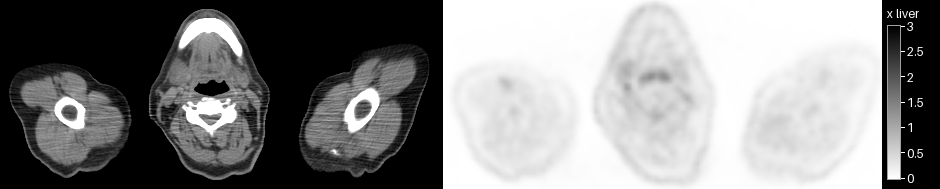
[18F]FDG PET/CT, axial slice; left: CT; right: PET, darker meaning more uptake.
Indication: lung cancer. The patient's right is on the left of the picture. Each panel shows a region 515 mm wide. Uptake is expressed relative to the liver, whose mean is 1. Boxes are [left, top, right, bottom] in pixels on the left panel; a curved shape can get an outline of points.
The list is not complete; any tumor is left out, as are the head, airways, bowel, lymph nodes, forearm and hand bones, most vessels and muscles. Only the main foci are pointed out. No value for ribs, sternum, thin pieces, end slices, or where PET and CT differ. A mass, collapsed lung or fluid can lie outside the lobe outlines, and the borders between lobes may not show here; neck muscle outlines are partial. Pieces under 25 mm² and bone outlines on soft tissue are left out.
Level of the middle cervical spine.
The left humerus is at [345, 89, 379, 131], about 0.3 x liver. The right humerus is at [55, 98, 84, 129], about 0.4 x liver. The cervical vertebra is at [182, 99, 235, 135].